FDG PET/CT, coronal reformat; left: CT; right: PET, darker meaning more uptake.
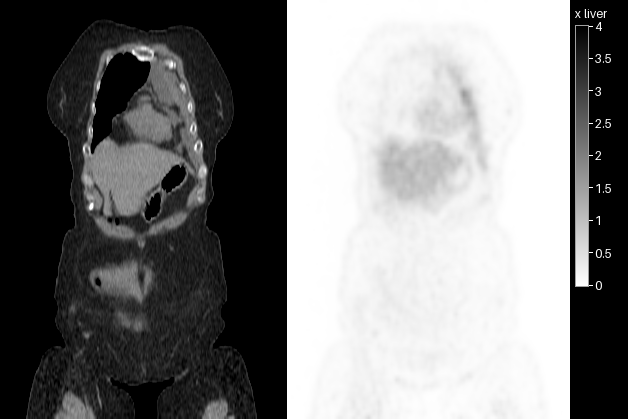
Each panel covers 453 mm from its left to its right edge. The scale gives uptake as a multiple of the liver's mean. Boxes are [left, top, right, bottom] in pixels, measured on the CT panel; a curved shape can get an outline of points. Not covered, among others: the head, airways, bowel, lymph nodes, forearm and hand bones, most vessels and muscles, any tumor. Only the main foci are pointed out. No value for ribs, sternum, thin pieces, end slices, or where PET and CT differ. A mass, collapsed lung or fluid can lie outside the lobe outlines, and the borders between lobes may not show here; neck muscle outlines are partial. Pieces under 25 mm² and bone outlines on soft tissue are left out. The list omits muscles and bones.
The plane lies in the front part of the trunk.
Liver, [91, 141, 181, 215], here 1.0 times the whole liver's mean. Right middle lobe, [92, 97, 128, 149], mean uptake 0.2 times the liver's. Right upper lobe, [99, 53, 149, 96], mean uptake 0.2 times the liver's. Stomach outline 176,163 180,163 181,166 185,166 187,169 188,174 184,183 177,190 172,190 171,193 166,194 161,203 161,212 152,221 145,221 142,213 146,197 149,197 152,191 159,187 159,181 165,177 167,169 171,169: mean uptake 0.4 times the liver's. The myocardium is at [159, 119, 170, 137]. Right ventricle [126, 97, 162, 140]: mean uptake 0.7 times the liver's.